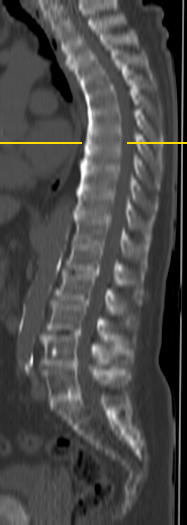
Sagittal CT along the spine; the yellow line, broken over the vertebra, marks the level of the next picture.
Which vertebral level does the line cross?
The line crosses the T8 vertebral body.
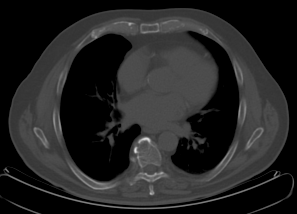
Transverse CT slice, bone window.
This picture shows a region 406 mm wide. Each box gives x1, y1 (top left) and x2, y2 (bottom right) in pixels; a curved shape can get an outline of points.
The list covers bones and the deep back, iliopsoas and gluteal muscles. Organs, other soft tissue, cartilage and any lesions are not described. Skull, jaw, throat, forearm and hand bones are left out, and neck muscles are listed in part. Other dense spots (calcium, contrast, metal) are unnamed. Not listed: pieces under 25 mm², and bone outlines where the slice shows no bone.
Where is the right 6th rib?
At x1=57 y1=71 x2=65 y2=93.
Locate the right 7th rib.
At x1=53 y1=112 x2=61 y2=141.
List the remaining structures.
Left deep back muscles: x1=155 y1=181 x2=183 y2=192
Left 5th rib: x1=203 y1=30 x2=222 y2=44
Right scapula: x1=34 y1=128 x2=48 y2=146
Sternum: x1=140 y1=23 x2=159 y2=33
Part of T7: x1=149 y1=184 x2=153 y2=194
Left 7th rib: x1=238 y1=101 x2=245 y2=125
Right 8th rib: outline 70,166 75,167 95,182 117,183 109,188 93,188 82,181
Left 6th rib: x1=234 y1=63 x2=242 y2=85
Left 8th rib: outline 236,143 234,152 224,167 209,180 201,181 208,177
T8 vertebra: x1=134 y1=138 x2=161 y2=167 and x1=127 y1=172 x2=169 y2=184
Right deep back muscles: x1=122 y1=181 x2=147 y2=193
Left scapula: x1=245 y1=127 x2=263 y2=149
Right 5th rib: x1=77 y1=32 x2=95 y2=48